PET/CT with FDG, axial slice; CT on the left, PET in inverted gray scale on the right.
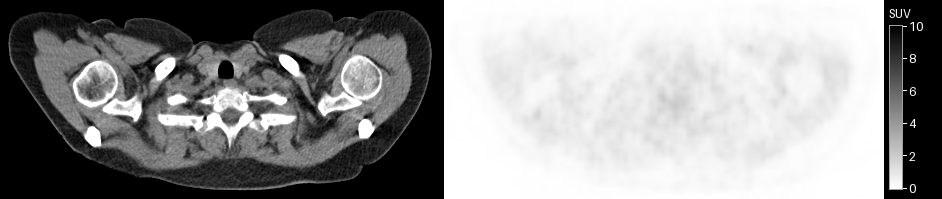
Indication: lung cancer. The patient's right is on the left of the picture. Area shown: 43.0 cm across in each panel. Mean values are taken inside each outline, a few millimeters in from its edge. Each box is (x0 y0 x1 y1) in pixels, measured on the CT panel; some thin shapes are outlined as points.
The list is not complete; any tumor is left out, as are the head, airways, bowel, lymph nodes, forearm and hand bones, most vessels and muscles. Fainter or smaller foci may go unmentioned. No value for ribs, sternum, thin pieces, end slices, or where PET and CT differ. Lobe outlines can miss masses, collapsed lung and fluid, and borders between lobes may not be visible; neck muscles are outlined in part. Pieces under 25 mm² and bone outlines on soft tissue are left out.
Level of the thoracic inlet.
Anatomy and uptake:
- Left thyroid lobe: (224 55 243 77)
- Right thyroid lobe: (207 55 223 79)
- Left deep back muscles: (237 128 265 154); SUVmean about 0.8
- Right deep back muscles: (197 130 223 154); SUVmean about 1.1
- Left clavicle: (278 54 298 75)
- Right clavicle: (156 57 176 79)
- Left humerus: (341 56 381 100); SUVmean about 0.4
- Right humerus: (73 61 117 107); SUVmean about 0.5
- Left scapula: (319 91 363 114) and (358 120 372 138); SUVmean about 0.8
- Right scapula: (99 97 140 119) and (86 127 100 146); SUVmean about 0.8
- Vertebrae (parts of two levels): (214 93 248 111) and outline 249,113 253,117 239,128 233,143 229,146 229,139 223,128 212,121 220,119 226,125 234,125 240,118 250,116 and (241 113 250 117) and (195 115 220 134) and (251 119 266 131); SUVmean about 1.7
- Right ribs: (169 96 186 104) and (205 97 212 103) and (160 115 203 126)
- Left ribs: (267 95 285 103) and (260 114 294 125)